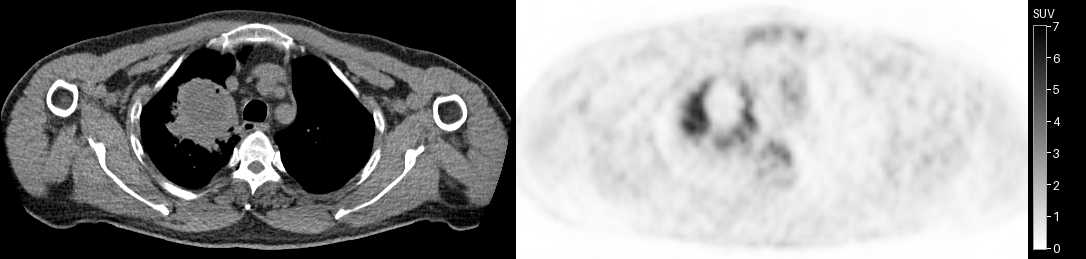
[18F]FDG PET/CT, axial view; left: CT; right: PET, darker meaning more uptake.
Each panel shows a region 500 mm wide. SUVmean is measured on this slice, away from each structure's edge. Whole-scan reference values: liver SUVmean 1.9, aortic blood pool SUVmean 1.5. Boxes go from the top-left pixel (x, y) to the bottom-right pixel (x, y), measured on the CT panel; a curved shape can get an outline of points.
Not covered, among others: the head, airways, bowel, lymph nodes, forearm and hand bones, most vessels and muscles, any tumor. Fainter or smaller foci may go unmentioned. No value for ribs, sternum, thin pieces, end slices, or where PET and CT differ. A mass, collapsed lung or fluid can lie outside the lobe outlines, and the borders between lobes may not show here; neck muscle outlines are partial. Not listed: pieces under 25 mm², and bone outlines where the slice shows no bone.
Thoracic level.
[{"structure": "lower lobe of the left lung", "location": "(283, 159) to (344, 192)", "uptake": "mean SUV 0.4, well below the liver"}, {"structure": "upper lobe of the left lung", "location": "(275, 58) to (373, 181)", "uptake": "mean SUV 0.4, well below the liver"}, {"structure": "upper lobe of the right lung", "location": "outline (203, 50) (233, 59) (233, 66) (220, 79) (194, 75) (179, 81) (173, 97) (163, 108) (165, 116) (161, 127) (175, 147) (188, 141) (208, 153) (221, 154) (227, 145) (231, 149) (222, 165) (205, 182) (191, 185) (190, 177) (186, 184) (178, 183) (155, 164) (143, 141) (141, 115) (146, 105) (174, 78) (181, 65) (194, 53)", "uptake": "mean SUV 0.8, below the liver"}, {"structure": "left paraspinal muscles", "location": "(257, 184) to (290, 214)", "uptake": "mean SUV 0.6"}, {"structure": "right paraspinal muscles", "location": "(215, 181) to (248, 211)", "uptake": "mean SUV 1.0"}, {"structure": "left humerus", "location": "(433, 94) to (466, 130)", "uptake": "mean SUV 0.8"}, {"structure": "right humerus", "location": "(47, 80) to (77, 116)", "uptake": "mean SUV 0.9"}, {"structure": "left scapula", "location": "outline (420, 146) (423, 149) (415, 157) (412, 166) (385, 193) (367, 205) (336, 217) (341, 209) (354, 209) (376, 197) (402, 173) (407, 151)"}, {"structure": "right scapula", "location": "outline (90, 140) (103, 146) (107, 168) (127, 188) (153, 204) (163, 205) (167, 213) (162, 213) (124, 190) (103, 169)"}, {"structure": "sternum", "location": "(224, 23) to (288, 45)"}, {"structure": "vertebrae (parts of two levels)", "location": "(248, 132) to (267, 140) and (232, 141) to (280, 192)", "uptake": "mean SUV 2.0"}, {"structure": "right ribs", "location": "(224, 38) to (228, 45) and (155, 58) to (180, 89) and (131, 102) to (140, 121) and (132, 136) to (142, 163) and (230, 149) to (237, 165) and (164, 184) to (194, 198)"}, {"structure": "left ribs", "location": "(285, 38) to (291, 46) and (331, 64) to (357, 95) and (374, 113) to (384, 132) and (357, 150) to (379, 184) and (274, 153) to (283, 170)"}]
An area of increased uptake lies in the chest, right of the midline, next to the upper lobe of the right lung, covering (164, 80) to (194, 140); SUV up to 5.9 here. Increased uptake in the chest, right of the midline, next to the upper lobe of the right lung covers (199, 85) to (240, 149) (SUV up to 5.2 here).